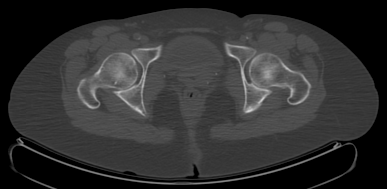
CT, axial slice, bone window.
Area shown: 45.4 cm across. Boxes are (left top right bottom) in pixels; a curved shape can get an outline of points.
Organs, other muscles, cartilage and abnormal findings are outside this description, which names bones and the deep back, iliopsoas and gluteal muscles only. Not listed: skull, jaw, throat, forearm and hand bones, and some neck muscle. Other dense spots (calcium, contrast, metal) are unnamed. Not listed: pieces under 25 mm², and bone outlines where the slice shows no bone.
Pelvic level.
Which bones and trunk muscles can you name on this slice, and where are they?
Left acetabulum, superior pubic ramus and ischium at outline 226,44 254,49 255,54 245,64 244,71 255,82 270,90 260,105 251,112 242,112 245,95 240,66 236,59 227,54. Right acetabulum, superior pubic ramus and ischium: outline 155,47 159,47 159,56 148,65 144,78 142,100 146,114 143,116 114,91 129,86 140,77 142,68 131,51. The left femur is at (249 52 310 104). Right femur: (77 52 138 108). Left gluteus maximus at (213 101 316 140). Right gluteus maximus: (68 103 170 143). Right gluteus medius at (66 72 76 91). Left iliopsoas muscle: (257 33 289 60). Right iliopsoas muscle at (108 33 132 47).